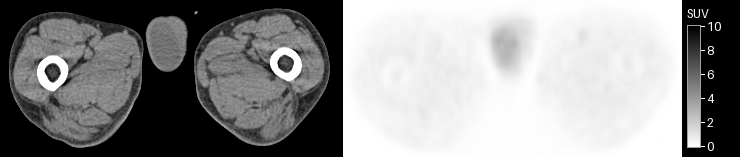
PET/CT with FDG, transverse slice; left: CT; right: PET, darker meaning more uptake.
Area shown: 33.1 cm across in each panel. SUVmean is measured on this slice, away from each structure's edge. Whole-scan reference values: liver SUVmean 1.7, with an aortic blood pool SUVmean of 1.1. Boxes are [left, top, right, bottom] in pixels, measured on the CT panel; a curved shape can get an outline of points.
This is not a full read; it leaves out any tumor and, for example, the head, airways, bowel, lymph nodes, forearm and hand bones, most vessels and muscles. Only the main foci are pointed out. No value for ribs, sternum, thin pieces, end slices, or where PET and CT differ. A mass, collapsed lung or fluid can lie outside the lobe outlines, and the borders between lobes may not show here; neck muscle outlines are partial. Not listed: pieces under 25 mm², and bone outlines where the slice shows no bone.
Upper thighs.
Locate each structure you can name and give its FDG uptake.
| Structure | Location | Uptake |
|---|---|---|
| left gluteus maximus | [272, 103, 288, 121] | - |
| left femur | [270, 47, 301, 80] | SUVmean 0.6 |
| right femur | [37, 55, 67, 90] | SUVmean 0.4 |